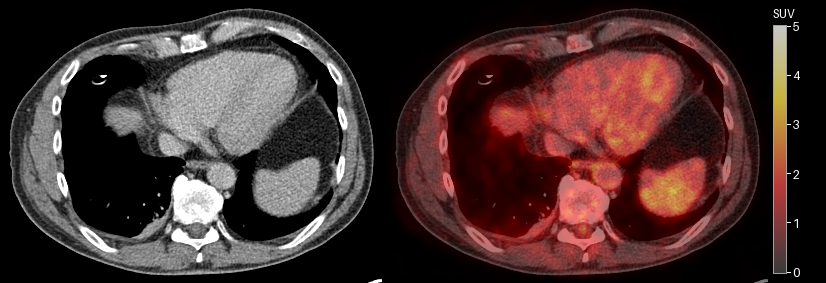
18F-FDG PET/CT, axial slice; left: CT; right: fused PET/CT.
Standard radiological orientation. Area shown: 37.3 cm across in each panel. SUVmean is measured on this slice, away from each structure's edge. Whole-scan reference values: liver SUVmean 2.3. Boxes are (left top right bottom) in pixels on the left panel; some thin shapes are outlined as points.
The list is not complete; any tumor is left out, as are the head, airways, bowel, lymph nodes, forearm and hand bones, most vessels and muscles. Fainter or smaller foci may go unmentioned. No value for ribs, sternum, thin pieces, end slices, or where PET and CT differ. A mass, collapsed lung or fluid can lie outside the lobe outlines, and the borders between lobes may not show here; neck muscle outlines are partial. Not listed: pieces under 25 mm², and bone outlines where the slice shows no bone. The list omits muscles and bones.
Level of the lung bases and upper abdomen.
On this slice:
- Liver: (110 111 140 127)
- Left lower lobe: outline 251,152 255,154 255,161 250,190 259,209 275,217 289,217 314,208 330,191 323,210 297,230 266,241 248,239 233,230 225,218 224,202 236,191 239,169 234,163; SUVmean 0.6, well below the liver
- Right lower lobe: (64 126 184 239); SUVmean 0.7, well below the liver
- Right middle lobe: (61 57 141 156); SUVmean 0.4, well below the liver
- Left upper lobe: outline 273,37 301,46 326,68 335,85 335,107 330,107 325,101 318,82 310,76 298,55
- Spleen: (254 157 318 213); SUVmean 2.3, similar to the liver
- Myocardium: outline 270,55 284,58 297,71 294,99 260,144 244,151 228,150 214,136 208,124 211,115 239,78; SUVmean 1.8, below the liver
- Right atrium: (150 94 201 142); SUVmean 1.5, below the liver
- Left ventricle: (227 66 289 136); SUVmean 2.0, similar to the liver
- Right ventricle: (168 51 269 122); SUVmean 1.5, below the liver
- Aorta: (207 162 235 188); SUVmean 1.6, below the liver
- Inferior vena cava: (158 132 186 156)